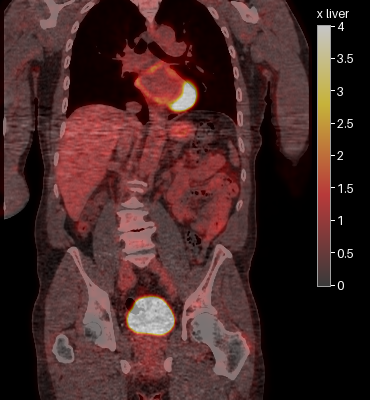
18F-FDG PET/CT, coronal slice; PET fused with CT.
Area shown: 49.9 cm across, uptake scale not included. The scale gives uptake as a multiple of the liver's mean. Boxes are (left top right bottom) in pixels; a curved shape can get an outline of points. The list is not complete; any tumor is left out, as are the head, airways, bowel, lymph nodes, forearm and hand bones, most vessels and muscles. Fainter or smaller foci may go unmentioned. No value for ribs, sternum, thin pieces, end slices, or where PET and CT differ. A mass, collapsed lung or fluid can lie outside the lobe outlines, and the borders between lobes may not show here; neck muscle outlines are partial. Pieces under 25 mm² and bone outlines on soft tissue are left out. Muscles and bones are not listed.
The plane lies in the middle of the trunk.
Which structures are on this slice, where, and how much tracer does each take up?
The left adrenal gland is at (163 151 167 159). The liver is at (57 105 128 222) and (135 126 139 131), here 1.0 times the whole liver's mean. The left lower lobe is at (192 101 235 122) and (169 116 174 118), mean uptake 0.2 times the liver's. Right lower lobe outline 131,76 135,78 132,82 132,87 139,92 146,108 145,124 142,124 138,118 138,114 143,110 144,105 137,102 127,102 123,105 123,109 112,107 109,104 83,104 66,116 69,95 73,92 84,88 118,89 125,85 127,79: mean uptake 0.2 times the liver's. The right middle lobe is at (69 69 126 94), mean uptake 0.2 times the liver's. Left upper lobe (155 0 235 103): mean uptake 0.2 times the liver's. The right upper lobe is at (69 0 145 81), mean uptake 0.2 times the liver's. The pancreas is at (172 145 179 157). The spleen is at (229 144 238 167), mean uptake 0.6 times the liver's. Stomach (168 122 195 144): mean uptake 1.2 times the liver's. The myocardium is at (171 88 194 109), above 4 times the liver's mean, the top of the scale. Left atrium, (140 70 178 100), mean uptake 1.0 times the liver's. Aorta, (138 119 165 178) and (157 28 174 46), mean uptake 0.8 times the liver's. Left iliac vein, outline 153,258 156,259 170,278 175,289 174,299 169,296 161,278 148,269 147,265, mean uptake 0.8 times the liver's. Right iliac vein (118 261 130 289): mean uptake 0.8 times the liver's. Inferior vena cava (117 104 140 162): mean uptake 0.8 times the liver's. The pulmonary artery is at (124 57 148 69) and (167 44 182 56), mean uptake 0.8 times the liver's.
Further areas of uptake in the abdomen or pelvis: (126 296 173 335); peak above 4 times the liver's mean, the top of the scale.